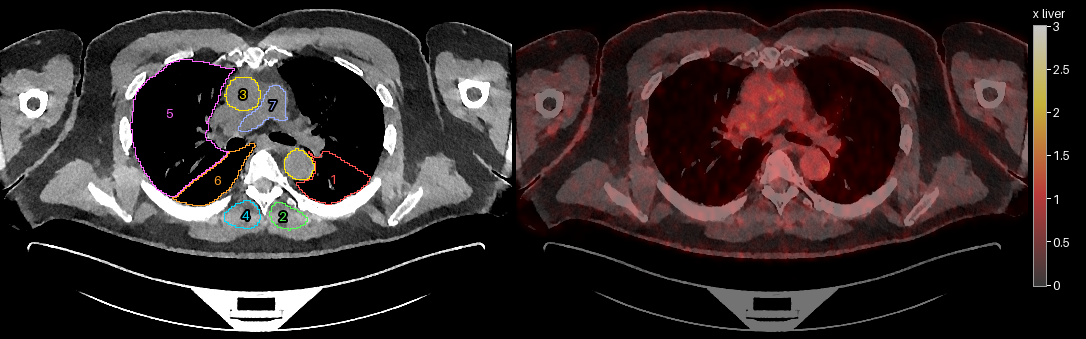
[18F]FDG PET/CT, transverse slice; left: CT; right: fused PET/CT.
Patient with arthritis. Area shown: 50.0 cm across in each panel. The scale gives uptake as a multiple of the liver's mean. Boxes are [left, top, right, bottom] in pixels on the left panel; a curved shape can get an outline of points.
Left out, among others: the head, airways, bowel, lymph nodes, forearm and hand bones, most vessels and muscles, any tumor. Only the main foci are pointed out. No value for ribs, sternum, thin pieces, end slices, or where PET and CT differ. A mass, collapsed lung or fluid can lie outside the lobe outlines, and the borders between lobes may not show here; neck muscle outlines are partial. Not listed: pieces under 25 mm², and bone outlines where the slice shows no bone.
The slice passes through the chest.
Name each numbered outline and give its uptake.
1: left lower lobe, mean uptake 0.3 times the liver's
2: left deep back muscles, mean uptake 0.3 times the liver's
3: aorta, mean uptake 0.9 times the liver's
4: right deep back muscles, mean uptake 0.3 times the liver's
5: right upper lobe, mean uptake 0.2 times the liver's
6: right lower lobe, mean uptake 0.3 times the liver's
7: pulmonary artery, mean uptake 0.8 times the liver's
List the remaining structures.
Left upper lobe: [279, 57, 384, 175]; mean uptake 0.2 times the liver's
Left humerus: [459, 79, 489, 109]; mean uptake 0.2 times the liver's
Right humerus: [18, 88, 46, 118]; mean uptake 0.1 times the liver's
Left scapula: outline 419,190 421,190 421,196 409,212 405,213 400,221 390,224 390,217 399,206 410,194 417,193; mean uptake 0.3 times the liver's
Right scapula: outline 89,183 112,197 131,219 126,221 111,208 96,201 89,190
Sternum: [242, 48, 267, 68]
Vertebrae (parts of two levels): [247, 151, 281, 181] and [249, 186, 257, 192] and [272, 186, 280, 193] and outline 247,190 257,193 259,196 269,196 278,191 281,191 281,193 269,203 264,215 261,206 245,193 and [287, 199, 295, 207]; mean uptake 0.6 times the liver's
Right ribs: [164, 52, 186, 62] and [126, 72, 145, 99] and [120, 117, 131, 154] and [242, 178, 246, 186] and outline 141,182 156,189 175,205 186,208 202,208 230,198 227,205 216,213 188,221 160,207 144,191
Left ribs: [334, 57, 360, 74] and [377, 85, 391, 105] and [385, 125, 394, 153] and outline 282,176 295,192 322,205 336,205 367,188 375,178 380,181 367,201 353,211 334,216 301,208 295,197 281,185